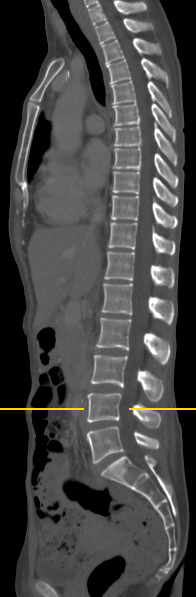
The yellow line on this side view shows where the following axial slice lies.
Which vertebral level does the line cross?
The line crosses the L4 vertebral body.
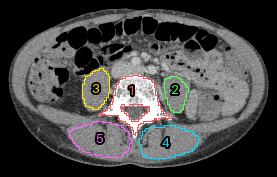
Transverse CT slice, soft-tissue window.
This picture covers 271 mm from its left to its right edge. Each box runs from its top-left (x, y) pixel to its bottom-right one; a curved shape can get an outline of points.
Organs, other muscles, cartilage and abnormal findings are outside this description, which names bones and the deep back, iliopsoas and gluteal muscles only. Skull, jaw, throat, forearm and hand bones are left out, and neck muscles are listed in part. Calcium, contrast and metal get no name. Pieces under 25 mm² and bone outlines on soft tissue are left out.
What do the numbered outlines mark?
1: L4 vertebra
2: left psoas
3: right psoas
4: left deep back muscles
5: right deep back muscles